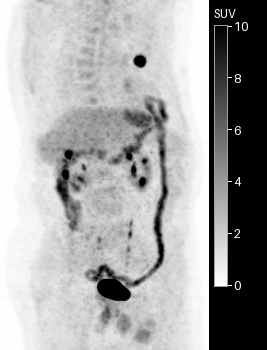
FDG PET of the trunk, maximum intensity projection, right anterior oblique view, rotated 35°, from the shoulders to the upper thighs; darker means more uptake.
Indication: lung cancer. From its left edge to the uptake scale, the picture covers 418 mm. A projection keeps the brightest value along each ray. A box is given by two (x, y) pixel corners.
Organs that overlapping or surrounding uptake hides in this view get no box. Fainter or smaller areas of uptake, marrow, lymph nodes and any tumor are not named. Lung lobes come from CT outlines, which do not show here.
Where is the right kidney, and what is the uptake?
At (49, 142)-(94, 203); peak above the display maximum of SUV 10.
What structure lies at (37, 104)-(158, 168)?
Liver, around SUV 3.6 as projected.
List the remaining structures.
Bladder: (90, 262)-(145, 303); peak above the display maximum of SUV 10
Left kidney: (112, 140)-(155, 201); peak above the display maximum of SUV 10
A focus of increased uptake lies in the left lung field, in or next to the upper lobe of the left lung, at (132, 53)-(147, 67); peak above the display maximum of SUV 10. An area of increased uptake lies over the liver, covering (56, 146)-(107, 179); SUV up to 8.4 here. Focal uptake in the region below the hip bones, left of the midline, at (135, 328)-(150, 341): SUV up to 5.5 here.
Further increased uptake at (100, 302)-(112, 324) and (120, 313)-(131, 332) (highest among them: SUV up to 7.5 here) lies outside the named organs, though on this projection it may overlap them. There is also increased uptake at (140, 98)-(169, 279), (54, 180)-(81, 231), (107, 143)-(133, 165) and (84, 268)-(96, 281) on this projection (highest among them: peak above the display maximum of SUV 10).